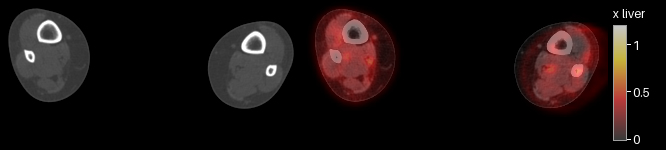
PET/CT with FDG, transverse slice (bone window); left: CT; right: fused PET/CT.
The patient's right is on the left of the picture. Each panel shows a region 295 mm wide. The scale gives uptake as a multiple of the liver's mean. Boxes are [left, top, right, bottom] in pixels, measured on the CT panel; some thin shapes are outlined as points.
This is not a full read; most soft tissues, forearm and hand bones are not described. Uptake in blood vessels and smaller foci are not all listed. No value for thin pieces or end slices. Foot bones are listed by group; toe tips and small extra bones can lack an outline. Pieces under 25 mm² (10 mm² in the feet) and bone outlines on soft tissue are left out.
Lower legs.
Anatomy and uptake:
Left fibula: [265, 64, 277, 76]
Right fibula: [24, 49, 35, 62]
Left tibia: [241, 30, 266, 55]; mean uptake 0.2 times the liver's
Right tibia: [36, 19, 61, 44]; mean uptake 0.1 times the liver's